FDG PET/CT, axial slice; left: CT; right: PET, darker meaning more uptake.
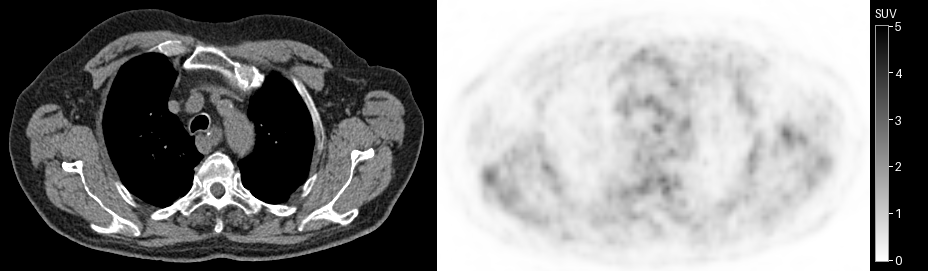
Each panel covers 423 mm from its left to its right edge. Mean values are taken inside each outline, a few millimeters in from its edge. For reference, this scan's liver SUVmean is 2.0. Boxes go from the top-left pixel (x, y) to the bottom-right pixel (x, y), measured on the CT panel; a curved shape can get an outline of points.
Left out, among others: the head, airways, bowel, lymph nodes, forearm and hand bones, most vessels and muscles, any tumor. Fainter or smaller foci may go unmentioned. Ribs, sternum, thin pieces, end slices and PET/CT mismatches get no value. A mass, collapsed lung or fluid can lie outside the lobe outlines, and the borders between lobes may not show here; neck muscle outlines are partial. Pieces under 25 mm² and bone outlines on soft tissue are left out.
Chest.
Structures:
Left upper lobe: (239, 76) to (312, 203); SUVmean 0.5, well below the liver
Right upper lobe: (104, 53) to (201, 206); SUVmean 0.5, well below the liver
Aorta: (226, 114) to (254, 153); SUVmean 1.3, below the liver
Left deep back muscles: (224, 208) to (257, 230); SUVmean 1.1
Right deep back muscles: (179, 207) to (212, 230); SUVmean 1.1
Left scapula: outline (368, 149) (372, 149) (373, 155) (356, 163) (349, 183) (333, 204) (333, 209) (339, 214) (351, 210) (356, 210) (356, 214) (346, 224) (324, 218) (310, 219) (299, 230) (302, 220) (330, 202) (347, 182) (351, 153); SUVmean 0.8
Right scapula: outline (76, 161) (82, 164) (88, 190) (106, 208) (132, 222) (137, 233) (129, 227) (111, 232) (101, 232) (93, 227) (108, 226) (112, 216) (88, 193) (81, 176) (62, 166) (64, 162); SUVmean 0.9
Sternum: (184, 46) to (241, 83)
Vertebrae (parts of two levels): (199, 153) to (232, 172) and outline (229, 174) (232, 189) (251, 204) (254, 212) (247, 214) (234, 203) (218, 207) (202, 203) (189, 214) (182, 214) (182, 208) (201, 192) (206, 179) (223, 178) and (215, 218) to (221, 230); SUVmean 1.4
Right ribs: outline (195, 177) (199, 180) (199, 187) (180, 209) (163, 218) (152, 217) (156, 211) (169, 207) (185, 196) (192, 188) and (116, 184) to (135, 206)
Left ribs: outline (295, 81) (305, 88) (322, 125) (322, 146) (313, 126) (312, 114) (303, 96) (299, 93) and (303, 176) to (315, 197) and outline (238, 176) (242, 186) (259, 201) (264, 204) (291, 207) (294, 210) (286, 215) (278, 215) (265, 205) (256, 208) (237, 190) (235, 180)